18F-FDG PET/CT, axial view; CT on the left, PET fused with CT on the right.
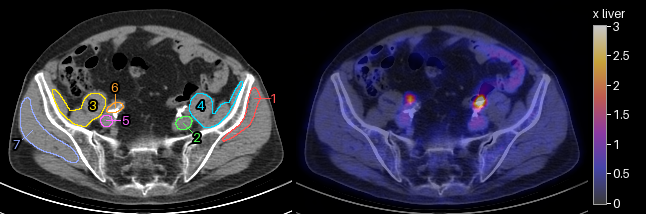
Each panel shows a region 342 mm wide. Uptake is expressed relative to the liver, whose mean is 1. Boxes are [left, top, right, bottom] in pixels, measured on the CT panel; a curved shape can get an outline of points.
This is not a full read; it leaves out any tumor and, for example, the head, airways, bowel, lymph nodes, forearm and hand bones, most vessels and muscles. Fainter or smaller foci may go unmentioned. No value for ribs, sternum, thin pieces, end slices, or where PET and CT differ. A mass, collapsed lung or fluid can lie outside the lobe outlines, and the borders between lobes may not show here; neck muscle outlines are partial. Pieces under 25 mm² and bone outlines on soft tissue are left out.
Pelvis.
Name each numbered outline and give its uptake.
1: left gluteus minimus, mean uptake 0.4 times the liver's
2: left iliac vein
3: right iliopsoas, mean uptake 0.3 times the liver's
4: left iliopsoas, mean uptake 0.4 times the liver's
5: right iliac vein
6: right iliac artery
7: right gluteus medius, mean uptake 0.3 times the liver's
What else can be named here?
Left iliac artery: [180, 107, 188, 112]
Left deep back muscles: [154, 189, 166, 194]
Right deep back muscles: [118, 188, 139, 195]
Left gluteus maximus: outline 240,158 248,159 241,170 197,188 188,189 211,172
Right gluteus maximus: outline 36,154 47,155 95,179 104,190 76,183 45,169 34,159; mean uptake 0.4 times the liver's
Left gluteus medius: outline 261,99 266,105 269,118 265,138 250,150 213,167 207,167 210,157 217,149 252,123; mean uptake 0.4 times the liver's
Right gluteus minimus: outline 33,88 37,90 44,114 67,140 48,130 37,119 31,104
Left ilium: outline 247,74 253,77 253,82 241,121 216,142 203,165 185,181 184,159 188,148 196,141 196,134 219,124 231,113; mean uptake 0.5 times the liver's
Right ilium: outline 39,73 42,74 62,116 70,123 91,132 91,140 97,146 102,161 103,172 100,179 83,161 70,137 48,119 35,80; mean uptake 0.4 times the liver's
Sacrum: [94, 134, 194, 194]; mean uptake 0.3 times the liver's
Further areas of uptake in the abdomen or pelvis: [178, 95, 188, 106]; peak above 3 times the liver's mean, the top of the scale.